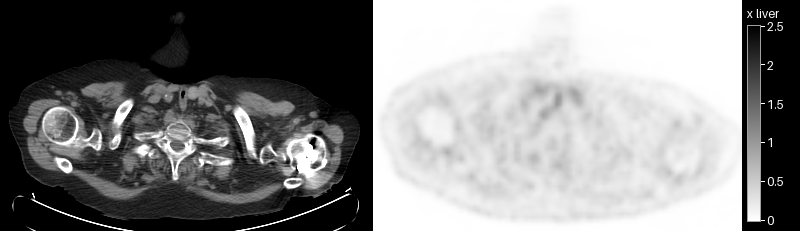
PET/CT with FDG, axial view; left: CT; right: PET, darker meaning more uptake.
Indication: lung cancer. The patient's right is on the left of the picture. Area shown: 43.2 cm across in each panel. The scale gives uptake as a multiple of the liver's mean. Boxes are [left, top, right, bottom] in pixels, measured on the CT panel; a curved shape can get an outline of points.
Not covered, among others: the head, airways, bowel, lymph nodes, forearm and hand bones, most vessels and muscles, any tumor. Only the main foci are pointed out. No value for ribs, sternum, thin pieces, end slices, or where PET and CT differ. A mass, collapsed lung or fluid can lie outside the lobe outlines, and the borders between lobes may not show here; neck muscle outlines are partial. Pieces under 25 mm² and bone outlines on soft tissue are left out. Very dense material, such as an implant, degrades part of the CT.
The slice passes through the thoracic inlet.
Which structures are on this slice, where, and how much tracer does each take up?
On this slice:
Left paraspinal muscles: [179, 157, 199, 178]; about 0.5 x liver
Right paraspinal muscles: [148, 152, 169, 175]; about 0.5 x liver
Left clavicle: outline 238,109 241,109 249,120 257,158 249,152 243,130 236,116
Right clavicle: [114, 101, 130, 127] and [111, 133, 120, 147]
Left humerus: [286, 135, 325, 173]; about 0.2 x liver
Right humerus: [43, 107, 79, 146]; about 0.1 x liver
Left scapula: [259, 146, 286, 163] and [285, 177, 301, 187]
Right scapula: [72, 131, 101, 149] and [56, 158, 71, 172]
Vertebrae (parts of three levels): [166, 120, 190, 136] and outline 165,136 171,139 169,147 175,152 185,146 177,138 190,139 195,146 195,150 179,161 176,179 172,177 171,161 167,153 154,142 155,139 and [149, 150, 156, 157] and [194, 158, 202, 166]; about 0.3 x liver
Right ribs: [135, 133, 161, 140] and [137, 145, 147, 153]
Left ribs: [211, 137, 227, 147] and [208, 155, 231, 165]